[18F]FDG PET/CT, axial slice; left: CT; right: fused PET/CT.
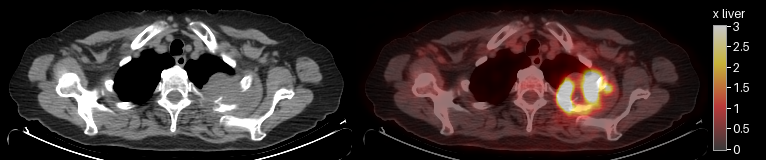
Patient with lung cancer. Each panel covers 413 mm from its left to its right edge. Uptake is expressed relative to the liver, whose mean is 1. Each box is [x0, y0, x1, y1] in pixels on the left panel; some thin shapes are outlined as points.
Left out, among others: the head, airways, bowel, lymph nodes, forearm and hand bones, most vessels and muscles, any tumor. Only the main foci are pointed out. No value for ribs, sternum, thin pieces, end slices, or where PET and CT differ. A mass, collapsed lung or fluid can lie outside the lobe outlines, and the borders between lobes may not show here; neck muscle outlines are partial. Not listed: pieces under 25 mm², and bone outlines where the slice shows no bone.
Lower neck and top of the chest.
Left upper lobe [184, 55, 227, 88]: mean uptake 0.4 times the liver's. Right upper lobe [115, 50, 174, 102]: mean uptake 0.2 times the liver's. Left deep back muscles [179, 107, 202, 127]: mean uptake 0.4 times the liver's. The right deep back muscles are at [146, 106, 169, 126], mean uptake 0.2 times the liver's. The left clavicle is at [195, 25, 220, 50], mean uptake 0.5 times the liver's. Right clavicle: [130, 27, 158, 49]. Right humerus: [57, 69, 76, 85]. Left scapula outline 283,87 292,89 293,94 290,98 280,99 272,113 261,123 260,129 264,135 260,139 253,138 247,127 230,123 232,118 254,117 265,113 275,91: mean uptake 0.4 times the liver's. The right scapula is at outline 77,77 86,89 97,90 98,104 120,114 120,117 95,107 91,116 96,131 87,133 86,124 78,113 77,100 72,96 61,96 56,90 57,84 68,86, mean uptake 0.4 times the liver's. Vertebrae (parts of two levels) at [163, 66, 186, 78] and outline 167,77 173,80 185,79 187,97 192,100 176,115 173,131 170,129 170,113 157,102. Right ribs at [120, 58, 130, 66] and [106, 81, 113, 91] and [155, 83, 161, 92] and [118, 102, 133, 108]. The left ribs are at [223, 57, 234, 67] and [240, 77, 250, 90] and [188, 82, 201, 95] and [213, 105, 234, 111].
An area of increased uptake lies in the chest, left of the midline, next to the left upper lobe, covering [200, 68, 256, 115]; peak over 3 x liver, where the scale ends.